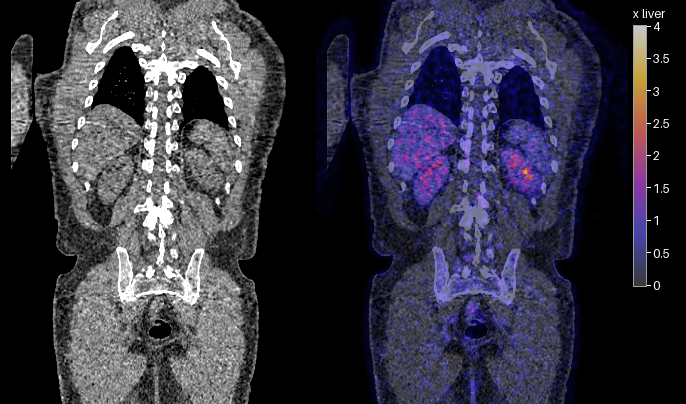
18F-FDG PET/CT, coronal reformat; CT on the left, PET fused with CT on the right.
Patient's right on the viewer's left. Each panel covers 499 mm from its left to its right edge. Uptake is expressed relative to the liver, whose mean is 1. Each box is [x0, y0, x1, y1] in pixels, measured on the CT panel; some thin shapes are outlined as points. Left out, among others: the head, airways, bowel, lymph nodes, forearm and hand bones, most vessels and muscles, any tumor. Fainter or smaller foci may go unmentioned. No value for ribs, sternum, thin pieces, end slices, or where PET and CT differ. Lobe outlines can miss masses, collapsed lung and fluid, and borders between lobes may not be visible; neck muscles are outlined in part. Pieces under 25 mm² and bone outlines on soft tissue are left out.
The plane lies in the back part of the trunk.
The left kidney is at [186, 149, 223, 189], about 1.5 x liver. Right kidney [97, 157, 132, 205]: about 1.3 x liver. Liver [77, 105, 139, 182]: here 1.0 times the whole liver's mean. The lower lobe of the left lung is at [180, 66, 228, 129], about 0.4 x liver. Lower lobe of the right lung [91, 47, 144, 126]: about 0.4 x liver. Spleen, [189, 123, 233, 172], about 0.8 x liver. Left paraspinal muscles [168, 206, 203, 254] and [166, 22, 187, 59]: about 0.3 x liver. Right paraspinal muscles, [119, 222, 153, 261] and [141, 13, 160, 58], about 0.3 x liver. The left gluteus maximus is at [175, 269, 242, 403], about 0.2 x liver. The right gluteus maximus is at [70, 263, 140, 403], about 0.2 x liver. Left gluteus medius [202, 253, 213, 286]: about 0.1 x liver. Right gluteus medius, [107, 252, 117, 282], about 0.1 x liver. The right psoas muscle is at [129, 180, 142, 204]. The left iliac bone is at [185, 249, 203, 303], about 0.5 x liver. The right iliac bone is at [116, 246, 131, 302], about 0.7 x liver. The sacrum is at [131, 266, 185, 299] and [145, 266, 154, 277], about 0.6 x liver. Left scapula outline 213,20 218,30 228,41 231,59 239,63 236,78 229,63 227,44 214,30: about 0.3 x liver. Right scapula: outline 105,22 99,43 91,53 88,53 86,50 86,45 88,42 95,42 99,39 102,25 and [108, 12, 116, 19]. Vertebrae (parts of 15 levels) [162, 31, 164, 37] and [161, 42, 164, 50] and [144, 45, 150, 53] and [152, 54, 166, 63] and [147, 61, 180, 75] and [152, 72, 157, 84] and [168, 75, 174, 84] and [168, 91, 171, 100] and [154, 92, 156, 100] and [152, 107, 156, 118] and [166, 107, 170, 116] and [150, 123, 156, 137] and [165, 123, 168, 135] and [165, 139, 170, 153] and [148, 141, 154, 156] and [146, 160, 153, 172] and [166, 160, 170, 172] and [147, 180, 151, 191] and [164, 182, 168, 192] and [135, 196, 172, 229] and [178, 201, 182, 204] and [167, 211, 172, 223] and [143, 217, 149, 227] and [158, 225, 164, 239] and [150, 233, 154, 239] and [148, 233, 151, 239] and [173, 233, 175, 239] and [159, 242, 164, 255] and [171, 249, 174, 255] and [173, 250, 177, 258] and [155, 256, 162, 265]: about 0.7 x liver. The right ribs are at outline 129,31 133,32 133,36 119,40 117,43 112,44 111,47 108,47 103,53 105,45 108,42 and [132, 44, 143, 50] and [139, 59, 146, 68] and [94, 63, 103, 72] and [144, 72, 151, 81] and [89, 81, 95, 90] and [146, 88, 152, 97] and [84, 97, 91, 107] and [146, 102, 151, 112] and [77, 117, 83, 128] and [145, 119, 150, 128] and [71, 139, 76, 148] and [144, 139, 147, 148] and [142, 161, 145, 169] and [72, 162, 76, 172] and [84, 183, 88, 191]. Left ribs: outline 197,48 206,51 207,53 215,57 219,63 219,66 216,66 216,64 212,60 205,58 203,55 197,53 and [182, 60, 195, 68] and [177, 73, 184, 82] and [216, 78, 226, 88] and [174, 89, 180, 97] and [224, 98, 231, 107] and [172, 102, 179, 112] and [229, 117, 235, 128] and [171, 120, 177, 129] and [235, 136, 240, 147] and [172, 142, 176, 150] and [236, 161, 241, 172] and [172, 164, 178, 170] and [226, 183, 229, 194] and [216, 199, 219, 204].
On PET there is increased uptake at [195, 164, 199, 166] and [206, 168, 215, 179], in or next to the left kidney (brightest of these: up to 3.4 x liver). Increased uptake in or close to the right kidney lies at [111, 171, 115, 173] and [119, 161, 125, 166]; highest among them: up to 2.2 x liver.